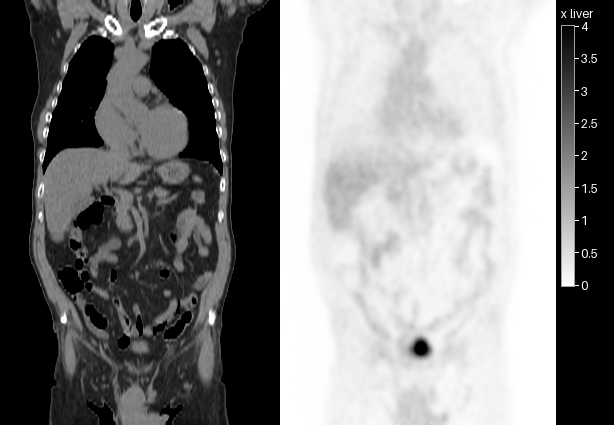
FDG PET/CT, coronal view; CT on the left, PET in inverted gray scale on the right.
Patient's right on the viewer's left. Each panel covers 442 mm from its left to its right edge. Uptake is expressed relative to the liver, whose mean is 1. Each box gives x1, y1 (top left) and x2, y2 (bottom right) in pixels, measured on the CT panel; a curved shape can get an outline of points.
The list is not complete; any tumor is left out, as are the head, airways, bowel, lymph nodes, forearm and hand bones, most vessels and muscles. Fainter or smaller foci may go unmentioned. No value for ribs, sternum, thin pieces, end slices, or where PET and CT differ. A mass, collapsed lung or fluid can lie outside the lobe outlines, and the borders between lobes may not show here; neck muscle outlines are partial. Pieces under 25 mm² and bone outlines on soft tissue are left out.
The plane lies in the middle of the trunk.
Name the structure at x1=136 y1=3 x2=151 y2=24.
Left thyroid lobe.
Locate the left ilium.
At x1=209 y1=312 x2=214 y2=324.
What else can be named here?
Right ilium: x1=62 y1=316 x2=65 y2=321
Right ribs: x1=94 y1=28 x2=105 y2=36 and x1=74 y1=44 x2=78 y2=52 and x1=64 y1=66 x2=67 y2=71 and x1=57 y1=81 x2=61 y2=90 and x1=52 y1=100 x2=56 y2=105 and x1=46 y1=112 x2=50 y2=121 and x1=44 y1=128 x2=48 y2=136 and x1=40 y1=150 x2=44 y2=161 and x1=38 y1=184 x2=43 y2=196
Gallbladder: x1=72 y1=197 x2=93 y2=218; mean uptake 0.5 times the liver's
Right clavicle: x1=105 y1=16 x2=120 y2=36; mean uptake 0.5 times the liver's
Portal and splenic vein: x1=115 y1=191 x2=131 y2=199 and x1=101 y1=181 x2=106 y2=186 and x1=147 y1=194 x2=152 y2=196
Right upper lobe: x1=60 y1=37 x2=113 y2=96; mean uptake 0.3 times the liver's
Left clavicle: x1=144 y1=19 x2=166 y2=36; mean uptake 0.4 times the liver's
Right atrium: x1=95 y1=97 x2=135 y2=149; mean uptake 0.8 times the liver's
Right lower lobe: outline 68,141 95,141 100,146 65,146 64,149 58,149 47,162 44,171 44,159 47,150 57,150 58,147 67,144
Left ribs: x1=173 y1=34 x2=176 y2=36 and x1=190 y1=47 x2=194 y2=55 and x1=203 y1=66 x2=207 y2=74 and x1=208 y1=84 x2=212 y2=93 and x1=213 y1=100 x2=217 y2=105 and x1=214 y1=112 x2=219 y2=118 and x1=216 y1=128 x2=220 y2=136 and x1=220 y1=150 x2=225 y2=161 and x1=220 y1=178 x2=224 y2=190 and x1=219 y1=212 x2=222 y2=218
Pancreas: x1=115 y1=197 x2=132 y2=230 and x1=154 y1=187 x2=169 y2=199; mean uptake 0.6 times the liver's
Left iliopsoas: x1=200 y1=331 x2=205 y2=343
Right thyroid lobe: x1=120 y1=6 x2=134 y2=27
Inferior vena cava: x1=109 y1=147 x2=130 y2=158; mean uptake 0.6 times the liver's
Pulmonary artery: x1=132 y1=78 x2=149 y2=96; mean uptake 0.9 times the liver's
Left lower lobe: outline 183,150 202,150 203,153 217,153 221,159 221,171 215,168 214,162 210,161 209,158 179,155
Aorta: x1=107 y1=50 x2=148 y2=118; mean uptake 0.9 times the liver's
Left upper lobe: x1=150 y1=41 x2=219 y2=155; mean uptake 0.2 times the liver's
Left ventricle: x1=137 y1=109 x2=180 y2=149; mean uptake 0.6 times the liver's
Stomach: x1=155 y1=159 x2=189 y2=183; mean uptake 0.5 times the liver's
Right middle lobe: x1=46 y1=94 x2=102 y2=152; mean uptake 0.3 times the liver's
Liver: x1=44 y1=150 x2=149 y2=240; mean uptake on this slice 1.0 times the whole liver's mean
Urinary bladder: x1=133 y1=344 x2=146 y2=352
Myocardium: outline 156,103 169,103 170,106 176,106 180,112 184,112 188,122 188,143 184,149 181,149 176,155 170,155 169,158 155,158 154,155 149,155 140,146 140,137 143,137 144,143 151,147 152,150 172,150 181,140 181,125 177,116 173,115 172,111 152,111 152,106 155,106; mean uptake 0.5 times the liver's